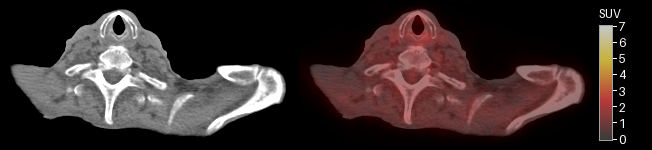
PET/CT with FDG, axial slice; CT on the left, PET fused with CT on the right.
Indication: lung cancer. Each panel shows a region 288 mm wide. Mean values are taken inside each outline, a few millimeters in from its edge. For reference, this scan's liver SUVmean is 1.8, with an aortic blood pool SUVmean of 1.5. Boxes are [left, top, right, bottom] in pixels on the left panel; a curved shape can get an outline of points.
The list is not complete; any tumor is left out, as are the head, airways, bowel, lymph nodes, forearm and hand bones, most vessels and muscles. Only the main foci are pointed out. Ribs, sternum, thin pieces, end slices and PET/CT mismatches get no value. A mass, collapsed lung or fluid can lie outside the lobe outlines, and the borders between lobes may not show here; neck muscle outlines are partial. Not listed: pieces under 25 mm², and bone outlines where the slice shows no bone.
Lower neck and top of the chest.
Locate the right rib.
At [65, 63, 89, 75].
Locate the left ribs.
At [139, 72, 166, 88] and [149, 97, 157, 101].
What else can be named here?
Vertebrae (parts of three levels): [99, 46, 143, 68] and outline 102,67 105,68 101,74 111,85 127,75 144,82 143,88 129,84 119,91 112,103 109,123 105,119 107,103 99,85 81,77 85,70 and [75, 85, 81, 94] and [138, 95, 143, 100]; SUVmean 1.2
Left scapula: outline 262,70 273,70 278,74 281,83 279,99 231,116 218,127 210,127 258,91 257,74; SUVmean 1.0
Left clavicle: [218, 65, 257, 83]; SUVmean 0.9
Left deep back muscles: [115, 93, 138, 120]; SUVmean 1.0
Right deep back muscles: [79, 85, 103, 115]; SUVmean 1.1